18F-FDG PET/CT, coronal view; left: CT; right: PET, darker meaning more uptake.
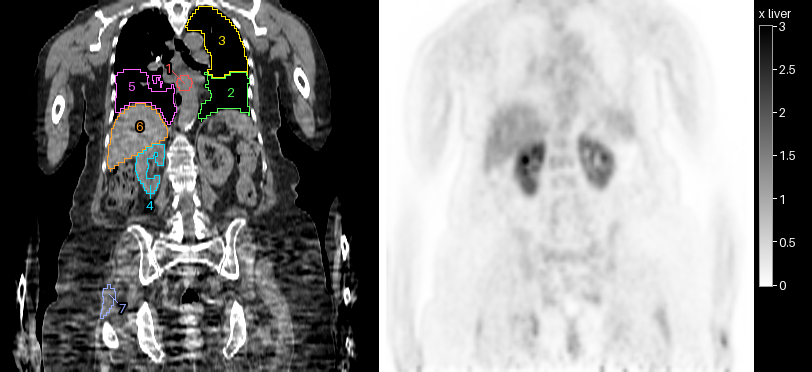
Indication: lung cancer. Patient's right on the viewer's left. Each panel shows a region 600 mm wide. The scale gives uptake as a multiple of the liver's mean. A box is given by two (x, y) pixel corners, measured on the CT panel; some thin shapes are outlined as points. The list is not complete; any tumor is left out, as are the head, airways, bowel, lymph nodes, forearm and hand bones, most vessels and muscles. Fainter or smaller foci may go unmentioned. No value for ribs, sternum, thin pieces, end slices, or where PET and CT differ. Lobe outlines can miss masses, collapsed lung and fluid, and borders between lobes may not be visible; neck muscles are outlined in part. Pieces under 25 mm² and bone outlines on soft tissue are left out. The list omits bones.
The plane lies in the middle of the trunk.
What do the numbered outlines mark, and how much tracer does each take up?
1: left atrium
2: lower lobe of the left lung, about 0.3 x liver
3: upper lobe of the left lung, about 0.2 x liver
4: right kidney, about 2.0 x liver
5: lower lobe of the right lung, about 0.4 x liver
6: liver, here 1.1 times the whole liver's mean
7: right gluteus maximus
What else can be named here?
Left kidney: (198, 134)-(233, 183); about 1.6 x liver
Middle lobe of the right lung: (115, 63)-(150, 74)
Upper lobe of the right lung: (115, 9)-(172, 65); about 0.2 x liver
Spleen: (208, 109)-(254, 140) and (218, 134)-(231, 140); about 0.8 x liver
Aorta: (178, 91)-(197, 127) and (185, 31)-(203, 49); about 0.7 x liver
Pulmonary artery: (195, 53)-(208, 62)
Left gluteus maximus: (259, 259)-(291, 349) and (270, 363)-(277, 371); about 0.3 x liver
Left gluteus medius: (237, 228)-(259, 290); about 0.3 x liver
Right gluteus medius: (110, 231)-(137, 287); about 0.3 x liver
Left psoas muscle: (199, 169)-(214, 208); about 0.3 x liver
Right psoas muscle: (157, 175)-(167, 212); about 0.4 x liver
On PET there is increased uptake at (223, 156)-(227, 158), in or next to the left kidney (up to 2.2 x liver). Increased uptake in or close to the right kidney lies at (141, 153)-(150, 174) and (152, 147)-(163, 162); brightest of these: peak above the display maximum of 3 x liver.